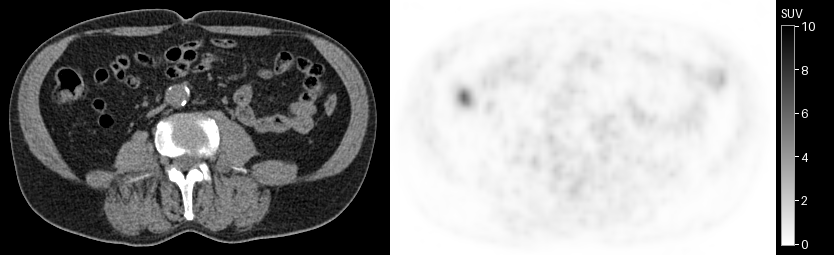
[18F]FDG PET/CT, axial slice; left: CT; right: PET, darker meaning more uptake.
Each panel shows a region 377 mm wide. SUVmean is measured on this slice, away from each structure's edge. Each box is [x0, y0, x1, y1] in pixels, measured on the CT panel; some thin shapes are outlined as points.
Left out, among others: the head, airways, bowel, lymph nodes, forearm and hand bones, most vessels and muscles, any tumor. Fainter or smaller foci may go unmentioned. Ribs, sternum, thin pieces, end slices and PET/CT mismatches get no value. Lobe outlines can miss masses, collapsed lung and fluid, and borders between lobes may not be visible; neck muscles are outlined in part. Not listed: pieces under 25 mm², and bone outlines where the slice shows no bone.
Abdomen.
The aorta is at [165, 85, 189, 107], SUVmean about 1.1. Inferior vena cava: [150, 109, 158, 113]. The left deep back muscles are at [196, 177, 264, 227], SUVmean about 0.6. The right deep back muscles are at [107, 183, 180, 230], SUVmean about 0.6. The left psoas is at [214, 112, 253, 162], SUVmean about 0.8. Right psoas [118, 132, 152, 170]: SUVmean about 0.9. The vertebrae (parts of two levels) are at [201, 118, 218, 150] and [154, 121, 183, 156] and [199, 148, 209, 153] and [199, 163, 210, 179] and [234, 168, 246, 171] and outline 173,169 180,172 185,180 193,169 203,175 201,180 193,183 190,192 192,219 185,216 181,188 175,180 170,179, SUVmean about 1.5.
Further areas of uptake in the abdomen or pelvis: [70, 91, 78, 103]; peak SUV 5.7 in this picture.